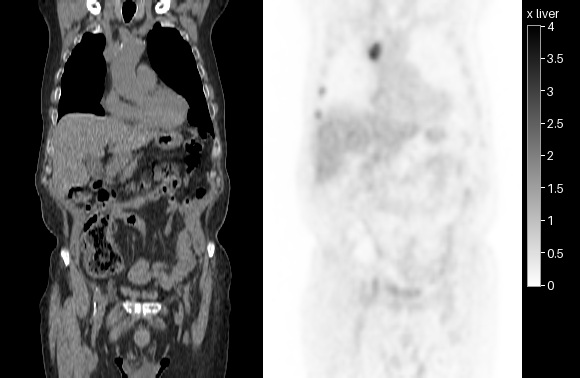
18F-FDG PET/CT, coronal slice; left: CT; right: PET, darker meaning more uptake.
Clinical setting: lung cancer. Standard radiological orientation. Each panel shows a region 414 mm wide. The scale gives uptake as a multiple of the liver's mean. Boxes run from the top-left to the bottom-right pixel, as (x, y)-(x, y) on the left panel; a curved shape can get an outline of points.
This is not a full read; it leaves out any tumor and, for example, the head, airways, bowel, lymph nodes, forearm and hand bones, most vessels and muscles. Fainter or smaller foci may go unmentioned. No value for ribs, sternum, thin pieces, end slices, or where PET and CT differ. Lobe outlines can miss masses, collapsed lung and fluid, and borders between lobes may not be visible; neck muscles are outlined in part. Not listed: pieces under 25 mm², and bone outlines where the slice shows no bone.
The plane lies in the front part of the trunk.
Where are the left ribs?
At (161, 22)-(172, 27) and (180, 31)-(188, 40) and (192, 50)-(198, 58) and (198, 66)-(203, 74) and (203, 87)-(208, 96) and (208, 103)-(214, 118) and (214, 141)-(219, 149).
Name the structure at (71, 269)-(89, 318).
Right iliopsoas muscle, about 0.4 x liver.
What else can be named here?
Upper lobe of the left lung: (147, 25)-(210, 124); about 0.2 x liver
Right external iliac or femoral artery: (93, 287)-(99, 321)
Left femoral vein: (179, 303)-(182, 315)
Middle lobe of the right lung: (58, 87)-(103, 115); about 0.3 x liver
Left clavicle: (156, 0)-(169, 15)
Gallbladder: (85, 156)-(101, 177); about 0.5 x liver
Liver: (52, 112)-(158, 196); here 1.0 times the whole liver's mean
Right ribs: (92, 25)-(99, 33) and (74, 37)-(80, 43) and (64, 53)-(69, 58) and (57, 69)-(62, 77) and (55, 87)-(60, 99) and (52, 112)-(57, 124)
Heart muscle: (143, 87)-(188, 127); about 0.6 x liver
Right external iliac or femoral vein: (98, 297)-(105, 318)
Left iliac bone: (208, 244)-(213, 255)
Aorta: (112, 41)-(144, 99); about 0.7 x liver
Right iliac bone: (61, 250)-(68, 265)
Right clavicle: (87, 0)-(100, 15)
Stomach with its contents: (154, 131)-(182, 149) and (120, 153)-(131, 165); about 0.6 x liver
Right ventricle: (127, 103)-(154, 127); about 0.6 x liver
Right atrium: (101, 87)-(130, 121); about 0.7 x liver
Pulmonary trunk: (136, 66)-(155, 93); about 0.7 x liver
Right lobe of the thyroid: (114, 0)-(121, 21)
Lower lobe of the left lung: (194, 122)-(213, 136)
Pancreas: (122, 156)-(138, 180)
Left lobe of the thyroid: (134, 3)-(144, 21)
Right pubic bone near the pubic tubercle: (124, 303)-(139, 311)
Left external iliac or femoral artery: (184, 294)-(189, 311)
Upper lobe of the right lung: (62, 34)-(105, 90); about 0.2 x liver
Left ventricle: (154, 97)-(182, 124); about 0.6 x liver
Left pubic bone near the pubic tubercle: (143, 303)-(160, 315); about 0.7 x liver
There is a focus of increased uptake in the chest, right of the midline, next to the aorta and the upper lobe of the right lung (up to 3.0 x liver), at (106, 44)-(117, 58).